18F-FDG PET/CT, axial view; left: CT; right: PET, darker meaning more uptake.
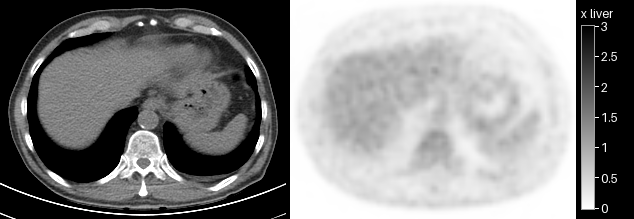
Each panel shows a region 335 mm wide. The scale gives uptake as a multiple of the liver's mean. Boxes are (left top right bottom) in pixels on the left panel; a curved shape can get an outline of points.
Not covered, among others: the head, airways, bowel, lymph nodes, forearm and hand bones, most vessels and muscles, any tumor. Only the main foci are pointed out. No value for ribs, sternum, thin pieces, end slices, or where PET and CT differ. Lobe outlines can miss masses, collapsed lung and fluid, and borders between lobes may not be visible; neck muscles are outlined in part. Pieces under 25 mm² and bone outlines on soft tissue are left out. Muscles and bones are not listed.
Level of the lung bases and upper abdomen.
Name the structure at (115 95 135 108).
IVC.
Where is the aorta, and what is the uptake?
At (138 110 159 128); about 0.8 x liver.
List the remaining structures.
Right ventricle: (158 44 192 67)
Liver: (38 48 161 146); mean uptake on this slice 0.9 times the whole liver's mean
Upper lobe of the left lung: (247 68 255 81)
Spleen: (185 114 246 152); about 0.8 x liver
Lower lobe of the right lung: outline 51,55 37,77 34,114 39,128 56,146 69,151 87,150 102,136 113,116 130,107 137,110 137,115 125,133 118,163 105,176 83,182 61,176 44,163 35,149 28,118 29,92 35,73; about 0.4 x liver
Stomach with its contents: (174 77 229 132); about 0.6 x liver
Middle lobe of the right lung: outline 102,33 106,33 106,35 63,49 52,55 56,48 64,45 67,40
Lower lobe of the left lung: outline 248,79 256,83 261,111 257,140 248,158 230,172 210,178 197,177 177,169 168,158 163,144 165,124 173,125 184,144 192,151 207,156 228,155 243,144 256,123 257,93; about 0.3 x liver